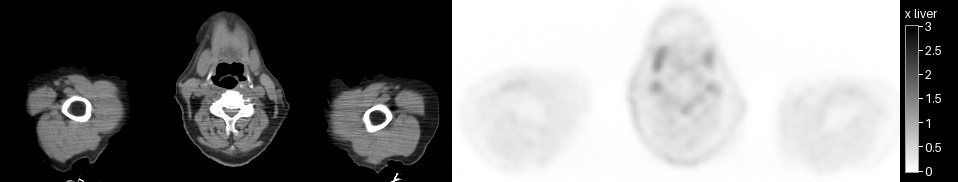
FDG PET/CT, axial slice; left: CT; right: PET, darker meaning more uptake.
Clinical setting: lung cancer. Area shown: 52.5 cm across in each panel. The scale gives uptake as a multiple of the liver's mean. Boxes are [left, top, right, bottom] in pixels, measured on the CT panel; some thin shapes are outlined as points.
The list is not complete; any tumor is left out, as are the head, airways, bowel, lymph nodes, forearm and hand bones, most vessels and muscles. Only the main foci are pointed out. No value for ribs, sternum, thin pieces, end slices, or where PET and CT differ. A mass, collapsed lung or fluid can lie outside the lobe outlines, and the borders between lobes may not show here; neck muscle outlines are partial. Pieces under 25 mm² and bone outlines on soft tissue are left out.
Level of the middle cervical spine.
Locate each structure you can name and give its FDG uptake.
Left humerus [364, 104, 391, 131]: mean uptake 0.2 times the liver's. Right humerus, [62, 96, 90, 121], mean uptake 0.1 times the liver's. Cervical vertebrae (parts of two levels) at [225, 91, 237, 95] and [210, 94, 252, 133].